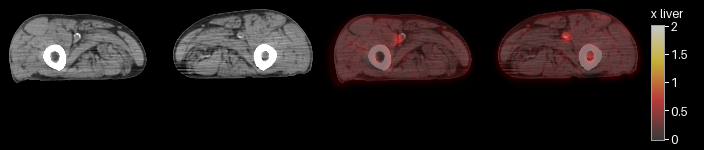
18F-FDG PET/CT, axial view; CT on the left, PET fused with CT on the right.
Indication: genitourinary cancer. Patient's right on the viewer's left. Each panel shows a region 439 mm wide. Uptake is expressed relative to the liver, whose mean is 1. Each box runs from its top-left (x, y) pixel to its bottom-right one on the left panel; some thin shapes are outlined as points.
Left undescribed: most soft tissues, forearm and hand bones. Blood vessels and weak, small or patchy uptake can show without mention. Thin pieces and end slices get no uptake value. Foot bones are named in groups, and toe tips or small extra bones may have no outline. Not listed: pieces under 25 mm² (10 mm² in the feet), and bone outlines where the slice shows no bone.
Thighs.
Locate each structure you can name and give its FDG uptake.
| Structure | Location | Uptake |
|---|---|---|
| left femur | (254, 43) to (276, 70) | about 0.3 x liver |
| right femur | (43, 44) to (65, 70) | about 0.2 x liver |